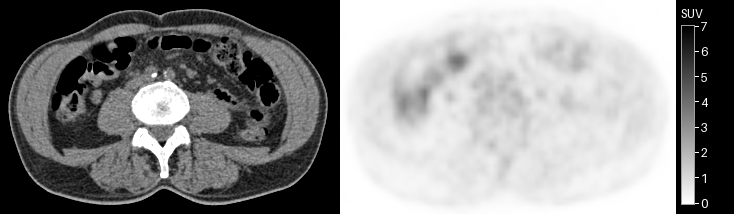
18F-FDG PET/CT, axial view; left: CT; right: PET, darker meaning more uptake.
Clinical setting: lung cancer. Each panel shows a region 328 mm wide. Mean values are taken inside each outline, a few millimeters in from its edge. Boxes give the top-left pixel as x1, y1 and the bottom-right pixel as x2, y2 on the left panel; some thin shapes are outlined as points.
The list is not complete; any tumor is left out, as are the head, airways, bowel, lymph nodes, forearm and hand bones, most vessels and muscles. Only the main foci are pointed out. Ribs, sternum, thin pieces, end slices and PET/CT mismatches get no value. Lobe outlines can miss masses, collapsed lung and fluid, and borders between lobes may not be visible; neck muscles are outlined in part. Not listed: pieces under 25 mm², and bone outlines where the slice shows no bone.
The slice passes through the abdomen.
| Structure | Location | Uptake |
|---|---|---|
| left common iliac artery | x1=164 y1=68 x2=175 y2=80 | - |
| right common iliac artery | x1=145 y1=67 x2=157 y2=77 | - |
| left paraspinal muscles | x1=173 y1=144 x2=235 y2=191 | mean SUV 0.8 |
| right paraspinal muscles | x1=93 y1=147 x2=155 y2=191 | mean SUV 0.7 |
| left psoas muscle | x1=192 y1=93 x2=227 y2=132 | mean SUV 0.8 |
| right psoas muscle | x1=98 y1=88 x2=131 y2=132 | mean SUV 0.7 |
| vertebrae (parts of two levels) | x1=132 y1=82 x2=189 y2=123 and x1=176 y1=126 x2=190 y2=142 and x1=132 y1=128 x2=145 y2=145 and outline 176,132 184,141 167,156 167,175 161,177 158,156 151,149 141,144 139,146 138,142 142,135 147,135 163,148 | mean SUV 1.4 |